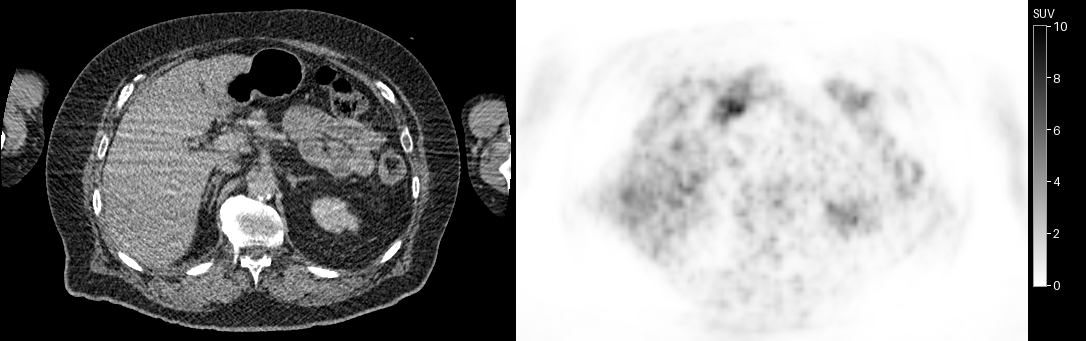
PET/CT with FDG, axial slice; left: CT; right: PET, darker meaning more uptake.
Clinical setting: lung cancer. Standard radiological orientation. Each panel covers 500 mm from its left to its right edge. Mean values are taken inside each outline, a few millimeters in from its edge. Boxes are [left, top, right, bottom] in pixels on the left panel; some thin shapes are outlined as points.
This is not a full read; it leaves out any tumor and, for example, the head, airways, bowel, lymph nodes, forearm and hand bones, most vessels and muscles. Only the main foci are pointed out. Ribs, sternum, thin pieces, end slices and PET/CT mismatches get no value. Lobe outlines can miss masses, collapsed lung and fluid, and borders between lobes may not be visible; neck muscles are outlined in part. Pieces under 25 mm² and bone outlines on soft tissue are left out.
Abdomen.
Left adrenal gland at [286, 173, 313, 186]. Right adrenal gland: [203, 175, 223, 208]. The left kidney is at [311, 196, 359, 232], SUVmean 3.4. The liver is at [103, 53, 250, 266], SUVmean 2.1 outside the focus. Pancreas, [241, 109, 271, 131], SUVmean 0.3. The stomach is at [215, 47, 305, 114], SUVmean 0.8; in or next to it: peak SUV 8.9 in this picture. Aorta [248, 170, 276, 198]: SUVmean 2.1. Inferior vena cava, [217, 159, 240, 172], SUVmean 1.3. The portal and splenic vein is at [214, 132, 247, 151] and [255, 129, 279, 138], SUVmean 1.3. Left deep back muscles [263, 266, 340, 301]: SUVmean 0.8. The right deep back muscles are at [157, 269, 248, 305], SUVmean 0.8. Left humerus: [500, 158, 510, 180]. Vertebrae (parts of two levels) at outline 238,196 233,204 223,207 227,221 236,227 241,236 268,241 280,235 280,243 270,246 244,245 235,249 223,231 221,209 226,202 and [224, 196, 279, 220] and outline 246,258 254,262 263,258 270,259 268,265 260,267 257,273 256,286 251,270 247,266 241,265 241,261. The right ribs are at [98, 135, 106, 155] and [94, 190, 100, 212] and [118, 252, 140, 269] and [186, 263, 211, 274]. Left ribs: [400, 129, 411, 151] and [412, 176, 417, 197] and [383, 241, 400, 260] and [309, 267, 339, 277].
Increased uptake in or close to the left kidney lies at [312, 204, 341, 224]; peak SUV 5.6 in this picture.
There is a focus of increased uptake in the liver (peak SUV 5.1 in this picture), at [198, 112, 209, 124].
There is increased uptake outside the named organs at [337, 96, 350, 106] (peak SUV 4.6 in this picture).